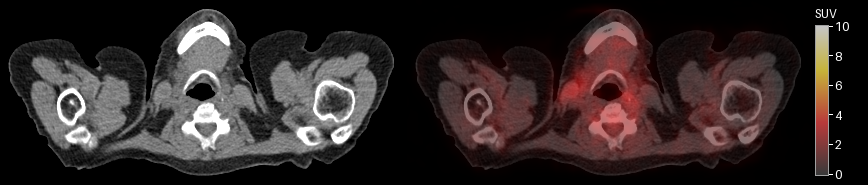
[18F]FDG PET/CT, transverse slice; left: CT; right: fused PET/CT.
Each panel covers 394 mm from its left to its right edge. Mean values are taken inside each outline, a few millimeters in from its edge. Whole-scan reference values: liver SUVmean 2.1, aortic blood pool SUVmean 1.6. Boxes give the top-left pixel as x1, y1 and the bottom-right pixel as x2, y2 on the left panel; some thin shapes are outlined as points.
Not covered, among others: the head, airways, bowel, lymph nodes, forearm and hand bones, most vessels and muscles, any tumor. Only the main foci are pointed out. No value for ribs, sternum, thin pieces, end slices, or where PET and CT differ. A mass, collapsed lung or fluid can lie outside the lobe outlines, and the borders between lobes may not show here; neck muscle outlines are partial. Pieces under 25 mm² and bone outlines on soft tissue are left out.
Level of the middle cervical spine.
| Structure | Location | Uptake |
|---|---|---|
| left deep back muscles (part) | x1=214 y1=138 x2=232 y2=154 | - |
| right deep back muscles (part) | x1=182 y1=142 x2=192 y2=149 | - |
| left clavicle | x1=295 y1=127 x2=320 y2=144 | SUVmean 1.2 |
| left humerus | x1=313 y1=80 x2=354 y2=123 | SUVmean 0.7 |
| right humerus | x1=57 y1=88 x2=84 y2=126 | SUVmean 0.9 |
| left scapula | x1=332 y1=123 x2=351 y2=143 | - |
| right scapula | x1=66 y1=127 x2=89 y2=142 | SUVmean 1.0 |
| cervical vertebrae (parts of two levels) | x1=197 y1=104 x2=213 y2=113 and outline 214,111 218,113 220,121 227,119 229,130 216,136 213,149 209,146 204,149 200,139 193,133 184,132 182,125 192,122 194,113 206,119 | - |
Focal uptake at the level of the middle of the neck, left of the midline, in front of the spine, at x1=216 y1=92 x2=229 y2=105: peak SUV 3.6 in this picture. There is a focus of increased uptake at the level of the middle of the neck, right of the midline, in front of the spine (peak SUV 3.4 in this picture), at x1=158 y1=78 x2=178 y2=96.